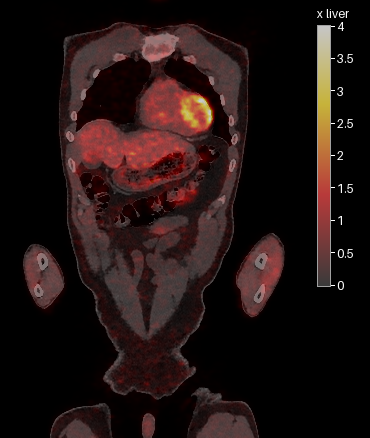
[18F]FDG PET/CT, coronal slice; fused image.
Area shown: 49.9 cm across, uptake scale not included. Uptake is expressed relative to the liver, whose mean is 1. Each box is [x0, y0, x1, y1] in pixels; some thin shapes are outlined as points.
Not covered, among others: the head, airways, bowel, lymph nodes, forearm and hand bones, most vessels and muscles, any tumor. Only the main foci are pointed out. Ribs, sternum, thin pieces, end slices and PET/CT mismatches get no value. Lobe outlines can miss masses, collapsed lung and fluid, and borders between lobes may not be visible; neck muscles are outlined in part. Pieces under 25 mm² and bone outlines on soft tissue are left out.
The plane lies in the front part of the trunk.
Anatomy and uptake:
- Gallbladder: [83, 149, 101, 168]; mean uptake 0.9 times the liver's
- Liver: [73, 119, 195, 165]; mean uptake on this slice 1.0 times the whole liver's mean
- Right middle lobe: [76, 78, 140, 125]; mean uptake 0.1 times the liver's
- Left upper lobe: outline 171,58 183,58 190,61 198,70 207,75 212,88 220,96 221,107 228,115 230,140 220,133 213,132 214,118 210,104 205,96 191,85 166,72 166,61; mean uptake 0.2 times the liver's
- Right upper lobe: [95, 55, 148, 84]; mean uptake 0.2 times the liver's
- Stomach: [112, 149, 196, 190]; mean uptake 0.7 times the liver's
- Myocardium: [180, 93, 211, 132]; peak above 4 times the liver's mean, the top of the scale
- Left ventricle: [188, 100, 206, 128]; mean uptake 1.8 times the liver's
- Right ventricle: [140, 79, 192, 135]; mean uptake 0.9 times the liver's
- Sternum: [142, 34, 176, 60]
- Right ribs: [113, 53, 123, 60] and [93, 69, 98, 77] and [80, 89, 86, 99] and [70, 111, 76, 120] and [66, 131, 72, 140] and [68, 159, 74, 172]
- Left ribs: [185, 56, 194, 62] and [208, 76, 213, 84] and [220, 95, 223, 105] and [229, 115, 232, 124] and [232, 134, 236, 143] and [230, 159, 234, 170] and [218, 196, 224, 203]